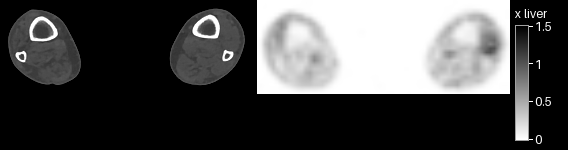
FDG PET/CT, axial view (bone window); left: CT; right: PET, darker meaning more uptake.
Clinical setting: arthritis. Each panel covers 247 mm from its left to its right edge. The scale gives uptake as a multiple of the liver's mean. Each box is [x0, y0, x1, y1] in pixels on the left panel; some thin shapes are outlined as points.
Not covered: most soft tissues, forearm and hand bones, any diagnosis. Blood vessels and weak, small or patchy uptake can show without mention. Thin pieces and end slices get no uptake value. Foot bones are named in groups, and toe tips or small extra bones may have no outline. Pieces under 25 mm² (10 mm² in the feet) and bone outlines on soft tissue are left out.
The slice passes through the lower legs.
[{"structure": "left fibula", "location": "[223, 49, 234, 61]"}, {"structure": "right fibula", "location": "[16, 50, 27, 61]"}, {"structure": "left tibia", "location": "[192, 13, 220, 38]", "uptake": "mean uptake 0.2 times the liver's"}, {"structure": "right tibia", "location": "[28, 15, 58, 42]", "uptake": "mean uptake 0.1 times the liver's"}]